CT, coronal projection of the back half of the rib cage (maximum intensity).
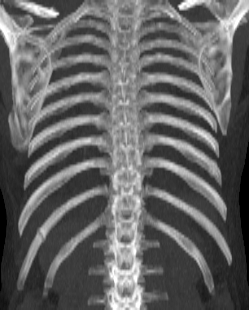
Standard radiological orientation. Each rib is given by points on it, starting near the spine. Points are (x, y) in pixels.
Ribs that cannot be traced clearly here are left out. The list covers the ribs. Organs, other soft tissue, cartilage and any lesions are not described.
Right 2nd rib: (55, 27)
Right 3rd rib: (96, 25) (75, 25)
Right 4th rib: (96, 40) (75, 40)
Right 5th rib: (95, 59) (74, 59)
Right 6th rib: (94, 78) (74, 80) (53, 88)
Right 7th rib: (94, 98) (73, 100) (53, 108)
Right 8th rib: (95, 119) (74, 121) (53, 131)
Right 9th rib: (96, 140) (75, 144) (55, 155)
Right 10th rib: (97, 161) (76, 168) (55, 182)
Right 11th rib: (97, 190) (76, 200) (54, 216)
Right 12th rib: (96, 224) (74, 241) (53, 269)
Left 1st rib: (176, 11)
Left 3rd rib: (155, 27) (175, 29)
Left 4th rib: (154, 43) (175, 44)
Left 5th rib: (153, 58) (174, 61) (194, 70)
Left 6th rib: (153, 78) (174, 79) (194, 88)
Left 7th rib: (152, 98) (173, 100) (194, 109)
Left 8th rib: (153, 118) (174, 121) (195, 131)
Left 9th rib: (154, 139) (175, 143) (197, 155)
Left 10th rib: (155, 161) (176, 169) (197, 183)
Left 11th rib: (155, 191) (176, 201) (196, 214)
Left 12th rib: (154, 222) (174, 234) (195, 251)